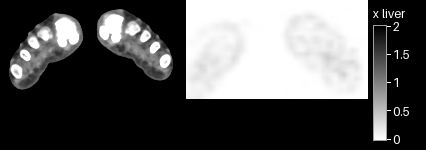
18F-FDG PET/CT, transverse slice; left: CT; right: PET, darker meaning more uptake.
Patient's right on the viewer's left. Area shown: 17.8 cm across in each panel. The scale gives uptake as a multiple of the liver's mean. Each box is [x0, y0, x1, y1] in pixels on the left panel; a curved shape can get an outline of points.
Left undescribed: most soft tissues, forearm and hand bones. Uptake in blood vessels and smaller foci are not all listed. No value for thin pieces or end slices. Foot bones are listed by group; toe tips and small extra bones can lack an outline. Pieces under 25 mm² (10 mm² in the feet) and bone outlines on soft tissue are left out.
Ankle or foot level.
| Structure | Location | Uptake |
|---|---|---|
| left metatarsal bones | [100, 13, 122, 41] and [126, 23, 139, 34] and [160, 55, 169, 67] and [141, 31, 149, 41] and [150, 42, 159, 52] | mean uptake 0.1 times the liver's |
| right metatarsal bones | [55, 17, 77, 45] and [11, 65, 21, 77] and [38, 29, 50, 39] and [21, 50, 30, 60] and [29, 38, 38, 47] | mean uptake 0.0 times the liver's |